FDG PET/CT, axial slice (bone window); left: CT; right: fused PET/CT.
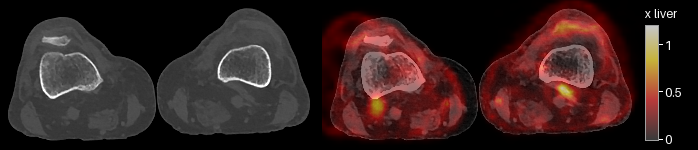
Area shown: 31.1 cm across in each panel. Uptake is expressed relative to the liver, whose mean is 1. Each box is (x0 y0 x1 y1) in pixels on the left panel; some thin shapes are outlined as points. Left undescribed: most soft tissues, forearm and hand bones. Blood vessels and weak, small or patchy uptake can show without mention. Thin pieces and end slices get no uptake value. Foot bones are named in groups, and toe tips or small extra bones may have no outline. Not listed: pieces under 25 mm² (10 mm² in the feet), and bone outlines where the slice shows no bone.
Thighs.
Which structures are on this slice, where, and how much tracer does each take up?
The left femur is at (216 44 272 87), mean uptake 0.1 times the liver's. Right femur (38 50 103 98): mean uptake 0.2 times the liver's. Right patella: (38 28 71 46).
Focal uptake in the right thigh, next to the right femur, at (52 101 56 108): peak uptake 0.9 times the liver's mean. A blood vessel, other physiologic uptake, inflammation or a lesion can look like this.